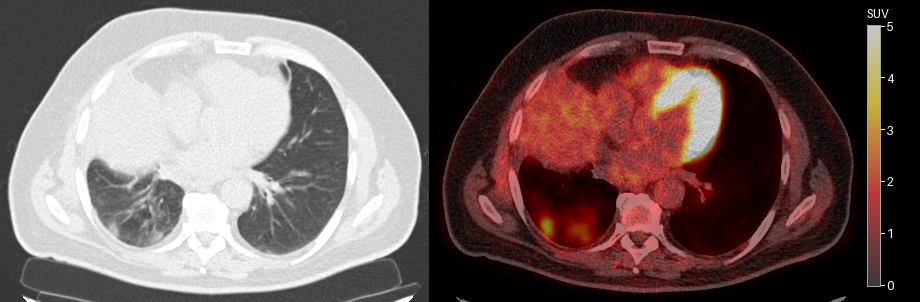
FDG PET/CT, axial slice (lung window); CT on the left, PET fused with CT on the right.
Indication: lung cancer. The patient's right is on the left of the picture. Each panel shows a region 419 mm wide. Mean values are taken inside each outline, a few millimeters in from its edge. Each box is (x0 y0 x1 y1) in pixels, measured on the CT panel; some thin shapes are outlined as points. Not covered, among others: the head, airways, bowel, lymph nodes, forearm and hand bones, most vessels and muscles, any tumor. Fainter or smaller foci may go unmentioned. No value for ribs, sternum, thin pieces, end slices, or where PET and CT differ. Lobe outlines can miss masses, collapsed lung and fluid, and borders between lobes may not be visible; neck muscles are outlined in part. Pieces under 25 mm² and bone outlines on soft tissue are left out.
Level of the lung bases and upper abdomen.
| Structure | Location | Uptake |
|---|---|---|
| liver | (93 79 165 169) | mean SUV 1.9 |
| lower lobe of the left lung | (237 154 347 253) | mean SUV 0.5, well below the liver |
| lower lobe of the right lung | (86 159 184 247) | mean SUV 0.7 outside the focus, well below the liver |
| upper lobe of the left lung | (260 60 347 167) | mean SUV 0.3, well below the liver |
| heart muscle | outline 263,76 276,77 287,87 290,112 281,136 272,146 259,150 253,145 273,129 279,116 277,91 272,86 262,86 239,112 225,112 223,108 246,85 | above the display maximum of SUV 5 |
| left atrium | (182 133 252 179) | mean SUV 1.4, below the liver |
| right atrium | (163 87 199 141) | mean SUV 1.5, below the liver |
| left ventricle | (222 87 279 144) | mean SUV 4.0, well above the liver |
| right ventricle | (193 62 259 107) | mean SUV 2.7, above the liver |
| aorta | (220 179 252 209) and (200 110 216 133) | mean SUV 1.3, below the liver |
| left paraspinal muscles | (210 253 253 273) | mean SUV 0.8 |
| right paraspinal muscles | (157 250 199 270) | mean SUV 1.0 |
| left scapula | (354 196 381 224) | - |
| right scapula | (46 196 67 221) | - |
| sternum | (214 40 251 53) | - |
| vertebrae (parts of two levels) | (191 194 222 210) and (196 217 224 232) and (188 236 199 244) and (213 237 224 244) and (190 244 224 263) | - |
| right ribs | (146 50 155 55) and (93 73 112 99) and (77 111 88 143) and outline 77,171 84,180 93,223 86,213 80,198 79,187 77,186 and (161 224 189 251) | - |
| left ribs | (313 64 326 76) and (347 111 356 138) and (348 154 355 184) and outline 337,213 339,213 338,221 326,241 315,252 293,263 313,249 320,234 and (223 226 255 257) | - |
Focal uptake in the lower lobe of the right lung, at (108 218 119 235): SUV up to 4.1 here.